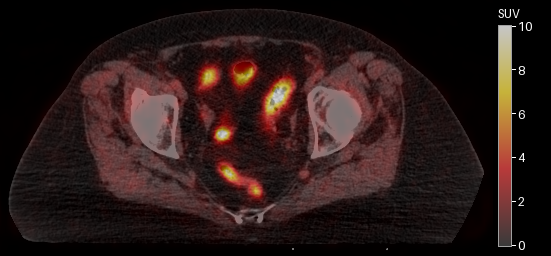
FDG PET/CT, axial slice; fused image.
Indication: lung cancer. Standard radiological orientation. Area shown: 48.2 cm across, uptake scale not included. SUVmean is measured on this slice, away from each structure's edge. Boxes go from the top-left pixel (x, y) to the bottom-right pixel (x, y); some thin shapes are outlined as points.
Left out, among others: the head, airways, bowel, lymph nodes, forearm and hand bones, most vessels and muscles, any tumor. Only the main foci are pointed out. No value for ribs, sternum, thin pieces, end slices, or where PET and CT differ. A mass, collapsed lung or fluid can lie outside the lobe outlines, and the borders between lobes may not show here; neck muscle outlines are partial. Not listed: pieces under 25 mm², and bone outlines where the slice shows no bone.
Pelvic level.
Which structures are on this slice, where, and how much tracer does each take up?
[{"structure": "left external iliac or femoral artery", "location": "(315, 69) to (323, 78)"}, {"structure": "right external iliac or femoral artery", "location": "(171, 79) to (179, 87)"}, {"structure": "left external iliac or femoral vein", "location": "(304, 76) to (316, 88)"}, {"structure": "right external iliac or femoral vein", "location": "(175, 83) to (186, 99)"}, {"structure": "left gluteus maximus", "location": "(275, 145) to (397, 216)", "uptake": "mean SUV 1.0"}, {"structure": "right gluteus maximus", "location": "outline (98, 153) (180, 186) (217, 208) (223, 214) (223, 221) (215, 222) (194, 212) (169, 209) (120, 195) (101, 178) (97, 167)", "uptake": "mean SUV 1.0"}, {"structure": "left gluteus medius", "location": "(366, 119) to (394, 153)", "uptake": "mean SUV 1.0"}, {"structure": "right gluteus medius", "location": "(86, 91) to (133, 161)", "uptake": "mean SUV 1.0"}, {"structure": "left gluteus minimus", "location": "outline (380, 91) (385, 94) (385, 107) (377, 124) (363, 138) (364, 133) (371, 125)"}, {"structure": "right gluteus minimus", "location": "outline (109, 88) (113, 89) (120, 112) (128, 120) (143, 147) (130, 141) (110, 116) (104, 99)", "uptake": "mean SUV 1.0"}, {"structure": "left iliopsoas muscle", "location": "(323, 63) to (359, 88)", "uptake": "mean SUV 1.1"}, {"structure": "right iliopsoas muscle", "location": "(123, 66) to (171, 95)", "uptake": "mean SUV 1.2"}, {"structure": "left iliac bone and acetabulum", "location": "(307, 85) to (356, 158)", "uptake": "mean SUV 0.9"}, {"structure": "right iliac bone and acetabulum", "location": "(130, 88) to (177, 158)", "uptake": "mean SUV 0.7"}, {"structure": "sacrum", "location": "outline (271, 205) (273, 205) (270, 209) (262, 214) (262, 219) (259, 222) (257, 216) (243, 218) (242, 221) (237, 222) (233, 215) (226, 214) (220, 207) (237, 213) (241, 210) (262, 210)"}, {"structure": "left femur", "location": "(325, 97) to (362, 133)", "uptake": "mean SUV 0.5"}]
There is also increased uptake at (221, 165) to (237, 180) and (251, 185) to (259, 194) (brightest of these: SUV up to 9.8 here), outside the named organs. Uptake is also increased at (265, 79) to (291, 115), (234, 66) to (253, 84), (201, 68) to (215, 85) and (215, 126) to (229, 141) (brightest of these: peak above the display maximum of SUV 10).